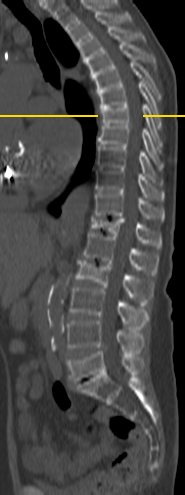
The yellow line on this side view shows where the following axial slice lies.
The line crosses the T7 vertebral body.
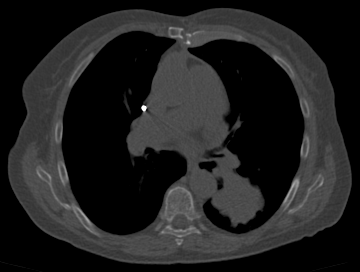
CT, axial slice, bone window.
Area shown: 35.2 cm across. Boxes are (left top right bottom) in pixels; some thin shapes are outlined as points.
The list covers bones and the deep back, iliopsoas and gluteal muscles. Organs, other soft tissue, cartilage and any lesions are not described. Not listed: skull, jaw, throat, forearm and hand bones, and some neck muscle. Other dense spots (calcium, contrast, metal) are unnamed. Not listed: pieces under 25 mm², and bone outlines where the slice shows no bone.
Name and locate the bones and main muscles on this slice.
| Structure | Location |
|---|---|
| part of T6 | (175 239 182 244) |
| T7 vertebra | (164 187 194 223) and (160 225 200 237) |
| left scapula | (288 175 323 213) |
| right scapula | (36 167 70 209) |
| left deep back muscles | (184 236 220 249) |
| right deep back muscles | (144 235 174 250) |
| right ribs | (69 54 91 86) and (55 122 62 143) and (58 162 68 186) and (74 205 99 237) |
| left ribs | (274 56 293 77) and (300 101 308 117) and (300 136 308 158) and (281 179 297 210) |